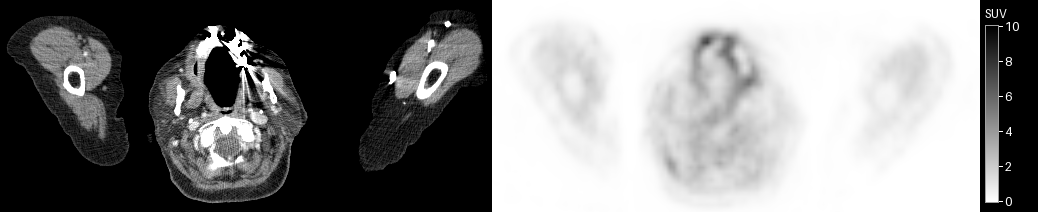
FDG PET/CT, axial slice; left: CT; right: PET, darker meaning more uptake.
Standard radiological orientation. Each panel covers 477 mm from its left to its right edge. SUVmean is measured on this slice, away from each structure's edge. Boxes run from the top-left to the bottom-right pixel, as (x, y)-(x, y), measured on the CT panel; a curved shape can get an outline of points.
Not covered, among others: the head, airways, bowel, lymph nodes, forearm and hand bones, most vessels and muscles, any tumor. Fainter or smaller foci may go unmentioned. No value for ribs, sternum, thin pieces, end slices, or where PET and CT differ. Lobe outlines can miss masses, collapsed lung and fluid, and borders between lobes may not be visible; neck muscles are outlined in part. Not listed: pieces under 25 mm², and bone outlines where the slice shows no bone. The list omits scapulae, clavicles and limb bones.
Level of the upper cervical spine.
Anatomy and uptake:
- Cervical vertebrae (parts of two levels): outline (220, 118) (244, 119) (250, 122) (252, 140) (245, 140) (250, 134) (246, 128) (225, 121) (206, 133) (209, 145) (202, 143) (200, 127) and (220, 122)-(230, 132)
There is a focus of increased uptake at the level of the upper neck, over 4 cm in front of the spine (peak SUV 7.2 in this picture), at (203, 34)-(225, 56). Focal uptake at the level of the upper neck, over 4 cm in front of the spine, near the midline, at (227, 35)-(244, 73): peak SUV 5.6 in this picture. Focal uptake at the level of the upper neck, left of the midline, in front of the spine, at (243, 71)-(263, 94): peak SUV 5.5 in this picture.